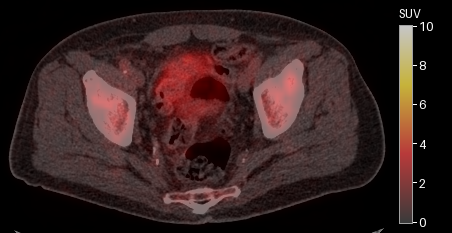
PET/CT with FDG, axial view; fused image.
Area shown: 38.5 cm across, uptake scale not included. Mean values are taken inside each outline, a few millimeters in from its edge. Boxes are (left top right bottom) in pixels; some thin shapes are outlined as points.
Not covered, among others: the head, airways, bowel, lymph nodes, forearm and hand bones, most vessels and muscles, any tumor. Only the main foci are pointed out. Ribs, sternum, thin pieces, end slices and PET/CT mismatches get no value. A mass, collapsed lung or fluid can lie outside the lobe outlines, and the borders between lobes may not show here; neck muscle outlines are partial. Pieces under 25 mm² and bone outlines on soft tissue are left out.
Pelvic level.
Anatomy and uptake:
- Urinary bladder: (171 62 191 76)
- Left external iliac or femoral artery: (248 57 261 70)
- Right external iliac or femoral artery: (119 60 132 73)
- Left external iliac or femoral vein: (237 68 253 93)
- Right external iliac or femoral vein: (130 69 144 87)
- Left gluteus maximus: outline 353,128 355,150 347,164 285,182 259,196 246,194 246,186 282,158 321,148; SUVmean about 0.5
- Right gluteus maximus: outline 40,134 65,154 119,169 149,183 158,191 162,204 153,207 132,197 119,196 49,173 36,161; SUVmean about 0.5
- Left gluteus medius: (287 61 353 148); SUVmean about 0.6
- Right gluteus medius: (37 75 82 153); SUVmean about 0.5
- Left gluteus minimus: (293 61 319 131); SUVmean about 0.7
- Right gluteus minimus: outline 68,74 76,78 82,105 104,141 86,136 69,114 65,102 65,77; SUVmean about 0.6
- Left iliopsoas: (257 43 312 77); SUVmean about 0.7
- Right iliopsoas: (76 55 133 91); SUVmean about 0.8
- Left ilium and acetabulum: (253 60 302 137); SUVmean about 1.9
- Right ilium and acetabulum: (83 71 135 145); SUVmean about 1.9
- Sacrum: (163 186 239 213); SUVmean about 1.1